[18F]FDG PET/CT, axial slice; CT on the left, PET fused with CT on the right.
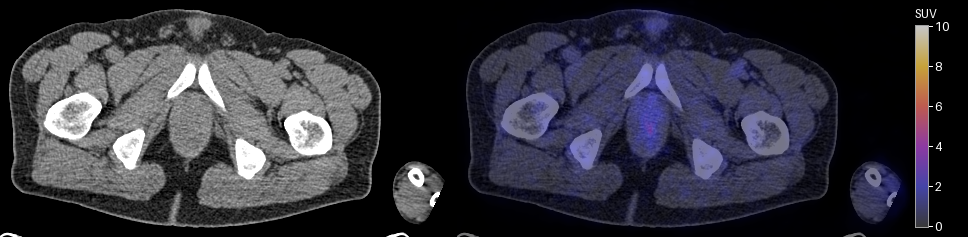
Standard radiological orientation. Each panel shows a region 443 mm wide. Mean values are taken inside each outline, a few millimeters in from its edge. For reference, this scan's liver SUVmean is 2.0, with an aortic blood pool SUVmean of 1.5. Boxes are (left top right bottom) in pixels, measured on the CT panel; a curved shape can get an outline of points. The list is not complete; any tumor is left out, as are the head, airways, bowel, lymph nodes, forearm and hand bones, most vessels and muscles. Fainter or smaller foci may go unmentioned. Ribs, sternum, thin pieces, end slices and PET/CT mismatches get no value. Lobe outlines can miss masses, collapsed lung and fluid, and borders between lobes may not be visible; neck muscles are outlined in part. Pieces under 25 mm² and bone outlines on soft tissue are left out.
The slice passes through the pelvis.
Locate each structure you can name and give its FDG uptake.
Outlined structures:
- Left gluteus maximus: (202 158 343 206); SUVmean 0.6
- Right gluteus maximus: (39 141 163 197); SUVmean 0.5
- Left iliopsoas: (287 86 310 108); SUVmean 0.7
- Right iliopsoas: (76 64 104 91); SUVmean 0.5
- Left ischium: (234 139 264 179); SUVmean 1.0
- Left pubic bone: (199 63 224 111); SUVmean 1.3
- Right ischium: (113 129 144 169); SUVmean 1.2
- Right pubic bone: (167 63 195 98); SUVmean 1.4
- Left femur: (284 111 332 155); SUVmean 0.7
- Right femur: (44 92 101 140); SUVmean 0.7